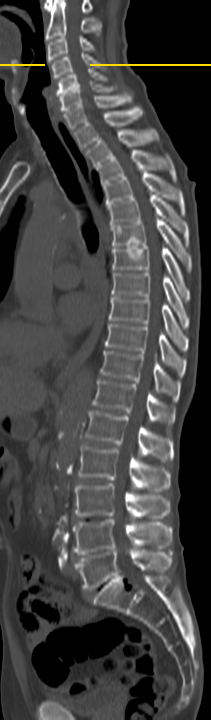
The yellow line on this side view shows where the following axial slice lies.
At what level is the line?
Level: C4.
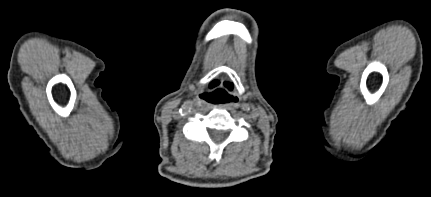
Axial CT, soft-tissue window.
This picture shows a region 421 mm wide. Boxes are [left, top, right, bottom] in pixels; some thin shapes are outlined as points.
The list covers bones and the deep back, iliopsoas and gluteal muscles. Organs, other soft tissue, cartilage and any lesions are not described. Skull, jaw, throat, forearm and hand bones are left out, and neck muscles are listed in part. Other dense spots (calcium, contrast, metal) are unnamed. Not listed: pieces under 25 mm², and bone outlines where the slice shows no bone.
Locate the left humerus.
At [360, 62, 387, 105].
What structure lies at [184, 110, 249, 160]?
C4 vertebra.
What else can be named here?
Right humerus: [47, 75, 75, 117]